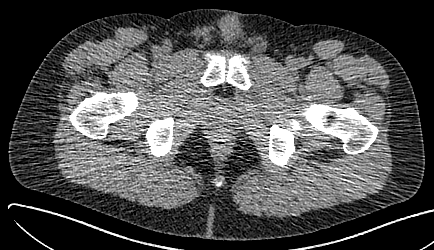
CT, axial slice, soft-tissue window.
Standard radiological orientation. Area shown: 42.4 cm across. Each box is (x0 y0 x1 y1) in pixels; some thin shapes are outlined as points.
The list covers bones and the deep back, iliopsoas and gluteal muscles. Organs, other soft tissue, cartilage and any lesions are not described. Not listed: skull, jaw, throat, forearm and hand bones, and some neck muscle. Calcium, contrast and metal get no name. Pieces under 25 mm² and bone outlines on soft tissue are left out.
Pelvic level.
On this slice:
- Left ischium: (269 124 294 166)
- Left pubic body: (227 56 251 91)
- Right ischium: (147 116 174 157)
- Right pubic body: (201 55 224 86)
- Coccyx or lowest sacrum: (216 179 221 185)
- Left femur: (303 104 377 154)
- Right femur: (70 92 138 138)
- Left gluteus maximus: (236 152 388 214)
- Right gluteus maximus: (59 138 195 205)
- Left iliopsoas: (307 67 341 101)
- Right iliopsoas: (113 53 147 83)